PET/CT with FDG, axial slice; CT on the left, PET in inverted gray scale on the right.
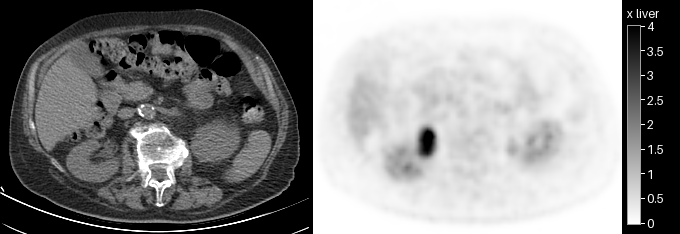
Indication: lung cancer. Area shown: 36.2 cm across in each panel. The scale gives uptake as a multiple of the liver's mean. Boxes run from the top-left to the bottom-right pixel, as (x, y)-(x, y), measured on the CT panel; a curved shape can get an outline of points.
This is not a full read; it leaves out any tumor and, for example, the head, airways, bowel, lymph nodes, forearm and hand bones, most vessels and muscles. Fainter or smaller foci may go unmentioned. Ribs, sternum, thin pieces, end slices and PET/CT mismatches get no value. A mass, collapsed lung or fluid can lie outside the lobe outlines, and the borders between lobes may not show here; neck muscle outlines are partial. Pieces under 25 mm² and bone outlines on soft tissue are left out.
The slice passes through the abdomen.
Gallbladder, (68, 44)-(102, 76), mean uptake 0.3 times the liver's. Left kidney (192, 121)-(240, 161): mean uptake 1.0 times the liver's. Right kidney (67, 140)-(118, 181): mean uptake 1.3 times the liver's. Liver, (35, 54)-(96, 150), here 0.8 times the whole liver's mean. Pancreas (119, 81)-(145, 100): mean uptake 0.7 times the liver's. Spleen: (227, 130)-(271, 181). The aorta is at (137, 104)-(154, 118), mean uptake 0.7 times the liver's. Inferior vena cava: (118, 108)-(134, 118). The left deep back muscles are at (165, 186)-(217, 209), mean uptake 0.3 times the liver's. The right deep back muscles are at (103, 186)-(153, 207), mean uptake 0.3 times the liver's. The left psoas is at (185, 160)-(189, 172). The right psoas is at (122, 149)-(133, 174). Vertebrae (parts of two levels), (132, 127)-(186, 186) and (167, 168)-(174, 183) and (149, 180)-(170, 205), mean uptake 0.7 times the liver's. The right rib is at (30, 122)-(33, 128).
There is increased uptake at (105, 127)-(122, 156) (peak over 4 x liver, where the scale ends).